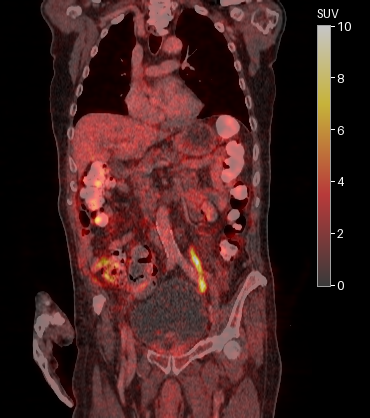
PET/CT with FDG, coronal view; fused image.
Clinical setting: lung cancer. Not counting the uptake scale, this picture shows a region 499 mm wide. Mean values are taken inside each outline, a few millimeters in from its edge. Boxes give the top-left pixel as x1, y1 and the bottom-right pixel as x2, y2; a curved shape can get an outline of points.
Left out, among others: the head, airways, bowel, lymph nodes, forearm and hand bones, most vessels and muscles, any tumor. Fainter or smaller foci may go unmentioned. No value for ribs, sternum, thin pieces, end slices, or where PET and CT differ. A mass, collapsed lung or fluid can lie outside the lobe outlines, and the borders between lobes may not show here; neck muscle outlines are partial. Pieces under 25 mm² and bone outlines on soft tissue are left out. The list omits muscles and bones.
The plane lies in the middle of the trunk.
Liver, x1=72 y1=112 x2=167 y2=175, mean SUV 2.8. The lower lobe of the left lung is at outline 236,101 243,101 246,107 249,128 234,115 214,113 and x1=197 y1=114 x2=211 y2=117, mean SUV 0.7. The middle lobe of the right lung is at x1=74 y1=82 x2=128 y2=123, mean SUV 0.6. The upper lobe of the left lung is at x1=176 y1=9 x2=243 y2=115, mean SUV 0.6. Upper lobe of the right lung x1=83 y1=15 x2=135 y2=83: mean SUV 0.5. The pancreas is at outline 153,150 176,152 181,154 181,158 177,162 171,162 163,156 158,156 151,160 149,164 142,165 148,188 147,198 141,200 134,192 130,171 143,160 143,157 148,152, mean SUV 2.1. Stomach with its contents, x1=172 y1=124 x2=215 y2=155, mean SUV 1.7. Heart muscle outline 181,90 189,90 199,99 201,110 189,125 167,125 163,114 166,114 171,120 179,122 187,118 193,110 190,99 180,93: mean SUV 1.2. The left atrium is at x1=154 y1=81 x2=179 y2=111, mean SUV 2.1. The right atrium is at x1=124 y1=88 x2=159 y2=123, mean SUV 2.3. The left ventricle is at x1=165 y1=94 x2=192 y2=121, mean SUV 2.2. Aorta, x1=155 y1=204 x2=178 y2=254 and x1=163 y1=37 x2=182 y2=51 and x1=152 y1=97 x2=154 y2=100, mean SUV 2.6. Left iliac artery, outline 176,253 180,253 182,258 189,262 199,277 201,286 194,282 173,258 and x1=208 y1=306 x2=210 y2=310, mean SUV 2.1. Right external iliac or femoral artery at x1=121 y1=326 x2=126 y2=346. The right common iliac artery is at x1=166 y1=257 x2=173 y2=269. Left iliac vein at x1=188 y1=292 x2=199 y2=303 and x1=209 y1=313 x2=210 y2=320. The right external iliac or femoral vein is at x1=127 y1=330 x2=135 y2=372, mean SUV 1.9. IVC at x1=151 y1=229 x2=156 y2=245. Portal or splenic vein at x1=143 y1=159 x2=168 y2=171 and x1=106 y1=142 x2=117 y2=147. The pulmonary artery is at x1=144 y1=60 x2=178 y2=76, mean SUV 2.2.
There is increased uptake outside the named organs at x1=95 y1=257 x2=118 y2=282, x1=93 y1=216 x2=101 y2=222 and x1=90 y1=199 x2=96 y2=209 (brightest of these: SUV up to 6.7 here). Uptake is also increased at x1=190 y1=247 x2=206 y2=293, x1=94 y1=180 x2=101 y2=186 and x1=99 y1=169 x2=104 y2=175 (brightest of these: peak above the display maximum of SUV 10).